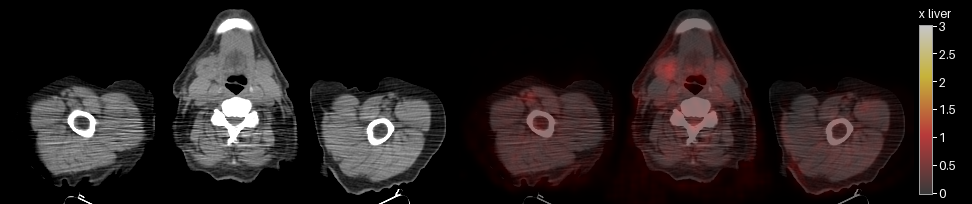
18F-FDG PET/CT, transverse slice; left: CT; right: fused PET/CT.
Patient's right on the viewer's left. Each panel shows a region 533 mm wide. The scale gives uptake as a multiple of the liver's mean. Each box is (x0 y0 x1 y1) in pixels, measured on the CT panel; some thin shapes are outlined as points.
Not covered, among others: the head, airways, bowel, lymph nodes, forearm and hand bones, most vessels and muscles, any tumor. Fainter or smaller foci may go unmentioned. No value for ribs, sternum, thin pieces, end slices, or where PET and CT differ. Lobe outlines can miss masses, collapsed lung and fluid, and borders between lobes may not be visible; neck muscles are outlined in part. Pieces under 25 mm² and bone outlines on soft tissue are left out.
Level of the middle cervical spine.
On this slice:
Left deep back muscles (part): (241 138 253 150)
Left humerus: (367 118 393 144); mean uptake 0.3 times the liver's
Right humerus: (68 110 94 136); mean uptake 0.3 times the liver's
Cervical vertebrae (parts of two levels): (224 97 248 109) and (211 103 257 145); mean uptake 0.3 times the liver's